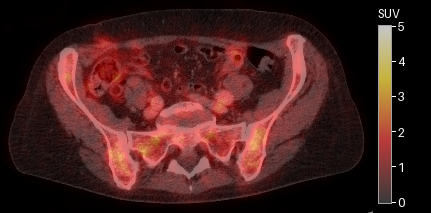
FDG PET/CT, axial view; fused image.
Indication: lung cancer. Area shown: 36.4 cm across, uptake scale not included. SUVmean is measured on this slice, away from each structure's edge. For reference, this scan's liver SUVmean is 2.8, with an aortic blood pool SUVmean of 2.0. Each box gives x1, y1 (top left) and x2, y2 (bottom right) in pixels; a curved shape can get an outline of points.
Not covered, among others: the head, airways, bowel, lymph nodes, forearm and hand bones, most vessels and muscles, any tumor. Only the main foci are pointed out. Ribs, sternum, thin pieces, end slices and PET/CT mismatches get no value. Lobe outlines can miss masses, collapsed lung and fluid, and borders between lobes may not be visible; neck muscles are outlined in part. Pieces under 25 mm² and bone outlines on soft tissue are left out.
The slice passes through the pelvis.
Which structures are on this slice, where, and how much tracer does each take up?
| Structure | Location | Uptake |
|---|---|---|
| left iliac artery | x1=217 y1=90 x2=233 y2=103 | - |
| right iliac artery | x1=150 y1=97 x2=162 y2=108 | - |
| left iliac vein | x1=192 y1=95 x2=228 y2=113 | - |
| right iliac vein | x1=143 y1=106 x2=157 y2=117 | - |
| left deep back muscles | x1=195 y1=171 x2=234 y2=190 | SUVmean 0.9 |
| right deep back muscles | x1=143 y1=171 x2=185 y2=191 | SUVmean 0.8 |
| left gluteus maximus | x1=264 y1=138 x2=302 y2=171 | SUVmean 0.6 |
| right gluteus maximus | x1=77 y1=147 x2=109 y2=179 | SUVmean 0.5 |
| left gluteus medius | outline 314,60 322,64 326,77 319,108 310,122 293,136 277,145 269,145 269,135 278,118 311,86 | SUVmean 0.8 |
| right gluteus medius | outline 50,81 102,138 105,157 64,128 47,93 | SUVmean 0.8 |
| left iliacus | outline 287,55 293,63 291,88 263,116 252,119 249,110 257,105 261,95 280,82 | SUVmean 0.8 |
| left psoas | x1=223 y1=75 x2=251 y2=97 | SUVmean 1.0 |
| right iliacus | outline 80,81 87,97 108,107 118,117 125,118 128,125 117,128 93,113 81,99 78,91 | SUVmean 0.9 |
| right psoas | x1=124 y1=78 x2=148 y2=109 | SUVmean 0.9 |
| left ilium | outline 289,35 303,38 305,77 297,93 283,106 268,129 259,173 246,180 241,176 237,160 246,146 247,126 270,115 294,83 294,63 286,43 | SUVmean 1.9 |
| right ilium | outline 66,47 77,50 74,82 86,108 101,123 125,134 128,154 137,164 136,179 129,188 121,188 115,182 106,138 61,85 58,63 61,50 | SUVmean 1.9 |
| sacrum | x1=127 y1=120 x2=245 y2=168 and outline 203,158 208,161 208,168 198,171 193,176 187,177 182,173 167,171 169,164 176,161 187,174 191,174 | SUVmean 1.8 |
| vertebra | x1=163 y1=101 x2=199 y2=114 | - |